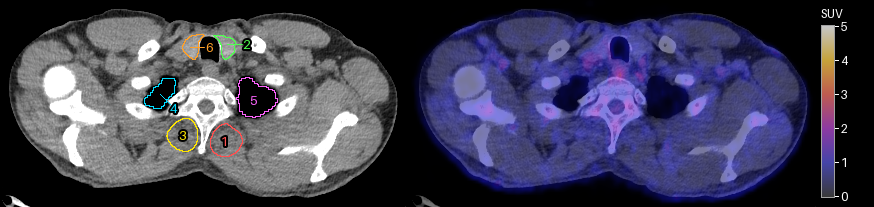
PET/CT with FDG, transverse slice; CT on the left, PET fused with CT on the right.
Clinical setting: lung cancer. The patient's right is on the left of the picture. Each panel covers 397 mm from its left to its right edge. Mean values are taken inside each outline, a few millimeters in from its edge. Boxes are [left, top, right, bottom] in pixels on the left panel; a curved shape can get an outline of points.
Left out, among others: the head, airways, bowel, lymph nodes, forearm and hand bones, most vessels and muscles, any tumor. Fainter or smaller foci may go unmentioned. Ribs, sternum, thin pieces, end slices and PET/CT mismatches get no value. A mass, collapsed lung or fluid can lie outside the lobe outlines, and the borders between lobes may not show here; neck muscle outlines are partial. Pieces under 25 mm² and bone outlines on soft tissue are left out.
Level of the thoracic inlet.
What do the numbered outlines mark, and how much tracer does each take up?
1: left deep back muscles, SUVmean 0.7
2: left thyroid lobe, SUVmean 0.9
3: right deep back muscles, SUVmean 0.8
4: right upper lobe
5: left upper lobe
6: right thyroid lobe, SUVmean 1.1
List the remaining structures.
Left clavicle: [249, 36, 265, 52]
Right clavicle: [138, 40, 158, 61]; SUVmean 0.5
Right humerus: [43, 65, 76, 100]; SUVmean 0.5
Left scapula: outline 342,111 353,113 357,120 338,132 322,161 325,176 313,181 311,176 317,160 311,153 281,152 288,147 318,142; SUVmean 0.9
Right scapula: outline 75,90 80,92 86,106 105,116 103,122 83,127 77,136 75,143 81,165 71,161 62,139 70,124 69,119 52,111 49,105 49,101; SUVmean 1.0
Vertebrae (parts of two levels): [187, 77, 223, 92] and outline 191,95 203,97 196,106 204,115 215,108 208,97 211,96 220,96 232,112 211,128 202,152 198,151 201,132 197,122 189,115 170,115; SUVmean 1.4
Right ribs: [132, 78, 149, 88] and [168, 88, 187, 104] and [127, 104, 167, 118]
Left ribs: [264, 75, 281, 86] and [224, 89, 234, 102] and [274, 98, 294, 116]